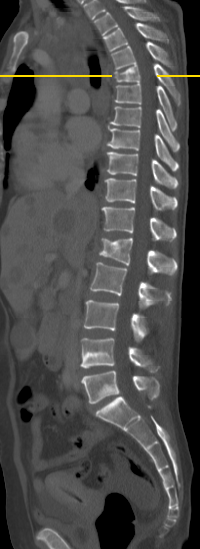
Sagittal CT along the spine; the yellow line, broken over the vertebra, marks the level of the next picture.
The slice is at T6.
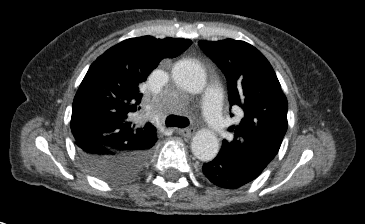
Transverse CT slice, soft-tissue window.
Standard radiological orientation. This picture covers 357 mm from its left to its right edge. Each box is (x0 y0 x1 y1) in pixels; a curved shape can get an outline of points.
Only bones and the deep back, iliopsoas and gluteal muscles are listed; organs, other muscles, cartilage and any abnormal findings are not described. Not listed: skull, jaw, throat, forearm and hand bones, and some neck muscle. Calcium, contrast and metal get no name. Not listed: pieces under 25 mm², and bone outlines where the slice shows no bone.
Labeled structures:
- T6 vertebra: (158 141 187 171) and (153 179 187 195)
- Left 2nd rib: (238 33 252 43)
- Left 3rd rib: (277 71 286 90)
- Left 4th rib: (287 111 292 126)
- Left 5th rib: (280 138 288 158)
- Left 6th rib: (249 170 269 190)
- Left 7th rib: (188 170 197 183)
- Right 2nd rib: (120 30 134 40)
- Right 3rd rib: (75 65 88 86)
- Right 4th rib: (64 107 71 123)
- Right 5th rib: (66 138 74 158)
- Right 6th rib: (87 176 109 190)
- Sternum: (175 25 200 37)
- Left scapula: (261 150 312 193)
- Right scapula: (35 137 72 178)
- Left deep back muscles: (173 188 206 204)
- Right deep back muscles: (133 185 165 201)